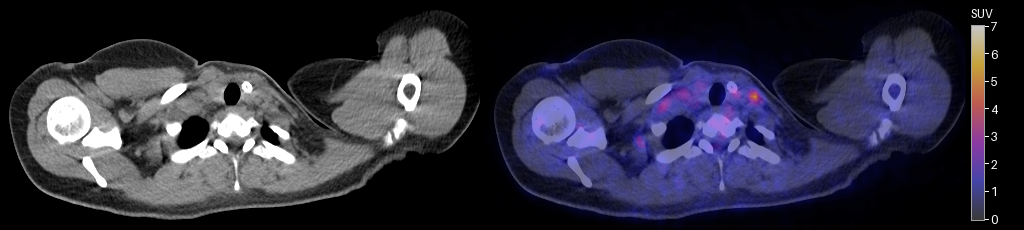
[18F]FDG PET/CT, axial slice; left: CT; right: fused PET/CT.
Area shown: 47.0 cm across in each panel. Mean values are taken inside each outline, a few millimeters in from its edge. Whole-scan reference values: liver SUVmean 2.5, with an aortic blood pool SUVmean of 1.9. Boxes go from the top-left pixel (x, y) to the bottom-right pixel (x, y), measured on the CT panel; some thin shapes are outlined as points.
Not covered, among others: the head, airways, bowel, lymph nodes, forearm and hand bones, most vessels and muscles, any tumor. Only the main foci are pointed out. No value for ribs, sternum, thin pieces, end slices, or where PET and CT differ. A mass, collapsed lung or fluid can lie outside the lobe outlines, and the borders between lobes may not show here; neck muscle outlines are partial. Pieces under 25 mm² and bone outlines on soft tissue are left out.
Lower neck and top of the chest.
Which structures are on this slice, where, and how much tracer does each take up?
| Structure | Location | Uptake |
|---|---|---|
| left upper lobe | (263, 127) to (277, 143) | - |
| right upper lobe | (180, 118) to (206, 146) | - |
| left thyroid lobe | (241, 92) to (253, 101) and (227, 76) to (241, 84) | - |
| right thyroid lobe | (211, 77) to (226, 102) | - |
| left deep back muscles | (241, 156) to (268, 184) | SUVmean about 1.1 |
| right deep back muscles | (201, 154) to (229, 183) | SUVmean about 1.0 |
| left clavicle | (384, 131) to (391, 144) | - |
| right clavicle | (160, 84) to (186, 104) | - |
| left humerus | (398, 73) to (420, 112) | SUVmean about 1.2 |
| right humerus | (47, 96) to (90, 144) | SUVmean about 1.1 |
| left scapula | (394, 120) to (410, 137) | - |
| right scapula | (80, 126) to (120, 149) and (83, 156) to (105, 186) | SUVmean about 1.3 |
| vertebrae (parts of two levels) | (218, 116) to (249, 135) and (246, 139) to (254, 143) and (215, 141) to (225, 144) and (243, 144) to (252, 150) and (215, 145) to (226, 152) and (253, 145) to (269, 158) and (200, 147) to (216, 158) | SUVmean about 1.8 |
| right ribs | (167, 124) to (180, 135) and outline (208, 140) (206, 146) (188, 160) (173, 160) (173, 154) (178, 151) (189, 150) | - |
| left ribs | (272, 127) to (288, 138) and (263, 142) to (292, 161) | - |
There is a focus of increased uptake in the lower neck or upper chest, left of the midline (peak SUV 5.0 in this picture), at (265, 93) to (273, 100).